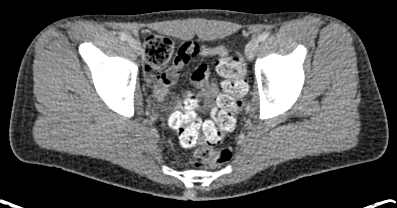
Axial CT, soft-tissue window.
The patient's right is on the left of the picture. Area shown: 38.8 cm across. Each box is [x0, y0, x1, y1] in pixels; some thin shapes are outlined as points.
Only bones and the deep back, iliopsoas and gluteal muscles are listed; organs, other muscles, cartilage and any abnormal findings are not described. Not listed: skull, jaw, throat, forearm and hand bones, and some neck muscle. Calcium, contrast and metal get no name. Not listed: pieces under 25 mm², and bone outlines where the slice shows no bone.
Pelvis.
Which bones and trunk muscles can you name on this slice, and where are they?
Left iliac bone and acetabulum at [256, 46, 306, 119]. Right iliac bone and acetabulum at [79, 43, 136, 116]. Sacrum: [163, 166, 230, 186]. Left gluteus maximus at [237, 107, 356, 177]. Right gluteus maximus: [36, 112, 162, 177]. Left gluteus medius: [307, 37, 353, 119]. Right gluteus medius: [34, 50, 85, 120]. Left gluteus minimus at [299, 44, 326, 109]. Right gluteus minimus at outline 60,43 67,44 72,50 79,71 98,93 105,108 86,100 68,85 57,54. Left iliopsoas muscle at [260, 20, 315, 51]. Right iliopsoas muscle: [71, 23, 130, 57].